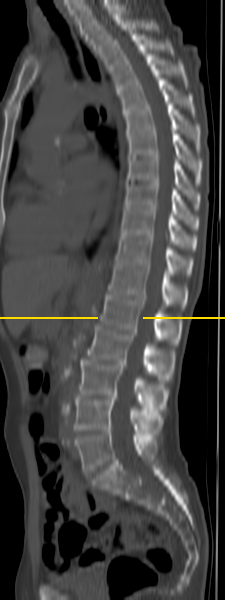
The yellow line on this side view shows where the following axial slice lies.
Level: L1.
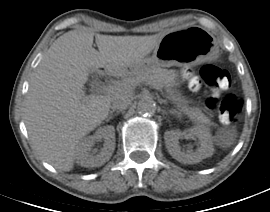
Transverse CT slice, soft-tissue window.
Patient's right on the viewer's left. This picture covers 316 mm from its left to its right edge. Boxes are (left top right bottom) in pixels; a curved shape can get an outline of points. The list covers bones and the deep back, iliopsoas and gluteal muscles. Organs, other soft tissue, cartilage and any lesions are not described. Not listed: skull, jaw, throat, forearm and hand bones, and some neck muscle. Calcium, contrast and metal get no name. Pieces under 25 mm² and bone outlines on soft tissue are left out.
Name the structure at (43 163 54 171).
Right 11th rib.
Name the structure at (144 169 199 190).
Left deep back muscles.
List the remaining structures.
Left 11th rib: (233 142 242 154)
Right 10th rib: (20 122 26 136)
Left 12th rib: (200 169 213 173)
Right 9th rib: (23 82 27 93)
Right 8th rib: (32 53 40 67)
Left 9th rib: (238 63 243 73)
L1 vertebra: (112 118 163 186)
Right 12th rib: (82 175 95 179)
Right deep back muscles: (80 173 136 191)
Left 10th rib: (247 99 250 112)